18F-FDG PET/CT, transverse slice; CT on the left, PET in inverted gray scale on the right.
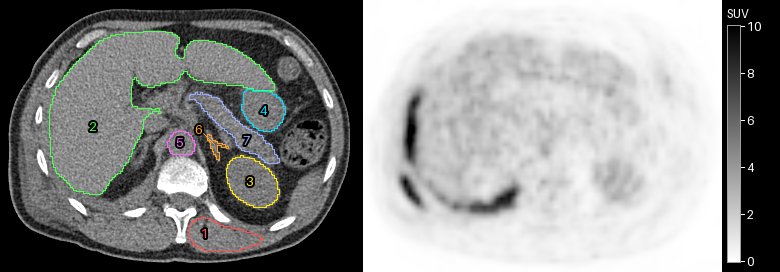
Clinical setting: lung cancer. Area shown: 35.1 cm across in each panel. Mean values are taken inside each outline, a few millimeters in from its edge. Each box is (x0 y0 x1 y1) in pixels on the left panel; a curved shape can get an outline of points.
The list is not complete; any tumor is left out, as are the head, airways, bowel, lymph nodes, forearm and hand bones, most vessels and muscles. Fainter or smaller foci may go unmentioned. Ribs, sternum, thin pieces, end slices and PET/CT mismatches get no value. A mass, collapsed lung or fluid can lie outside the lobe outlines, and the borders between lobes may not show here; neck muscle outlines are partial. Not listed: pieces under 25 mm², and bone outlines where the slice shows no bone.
The slice passes through the abdomen.
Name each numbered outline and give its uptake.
1: left deep back muscles, SUVmean 0.6
2: liver, SUVmean 2.3 outside the focus
3: left kidney, SUVmean 2.5
4: stomach, SUVmean 1.8
5: aorta, SUVmean 2.4
6: left adrenal gland
7: pancreas, SUVmean 1.4
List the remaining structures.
Right adrenal gland: (133 135 155 167)
Spleen: (286 168 322 214)
Inferior vena cava: (144 112 168 131); SUVmean 2.2
Portal and splenic vein: (152 94 174 108) and (221 132 234 147); SUVmean 1.9
Right deep back muscles: (93 214 174 247); SUVmean 0.7
Vertebra: (158 158 206 196) and (166 208 195 242); SUVmean 1.5
Right ribs: (46 72 57 87) and (36 108 41 123) and (38 151 46 173) and (71 199 86 213) and (126 209 145 215)
Left ribs: (323 90 331 107) and (325 158 334 179) and (210 205 228 220) and (269 217 293 230)
Increased uptake at the edge of the liver covers (39 90 59 167) (peak above SUV 10, the top of the scale).
There is increased uptake at (88 183 156 214), (36 174 59 207) and (75 194 84 202) (brightest of these: peak SUV 9.9 in this picture).